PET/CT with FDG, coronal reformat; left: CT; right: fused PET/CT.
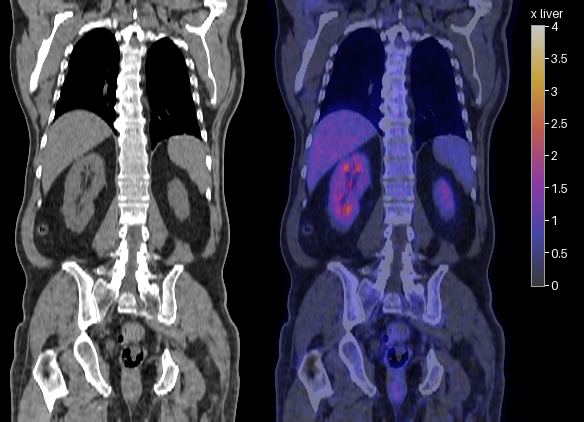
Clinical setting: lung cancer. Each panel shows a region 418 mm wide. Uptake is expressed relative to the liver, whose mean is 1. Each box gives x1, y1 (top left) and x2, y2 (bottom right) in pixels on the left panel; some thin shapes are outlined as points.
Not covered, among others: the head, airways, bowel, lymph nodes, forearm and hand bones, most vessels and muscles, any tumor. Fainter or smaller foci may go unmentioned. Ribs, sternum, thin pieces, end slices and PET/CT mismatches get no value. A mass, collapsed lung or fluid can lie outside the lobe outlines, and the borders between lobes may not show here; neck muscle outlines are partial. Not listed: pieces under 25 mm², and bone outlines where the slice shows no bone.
The plane lies in the back part of the trunk.
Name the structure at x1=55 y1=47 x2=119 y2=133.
Lower lobe of the right lung, about 0.4 x liver.
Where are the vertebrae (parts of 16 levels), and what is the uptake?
At x1=133 y1=9 x2=136 y2=18 and x1=113 y1=19 x2=117 y2=27 and x1=124 y1=22 x2=142 y2=33 and x1=122 y1=31 x2=131 y2=49 and x1=137 y1=31 x2=150 y2=40 and x1=121 y1=50 x2=140 y2=65 and x1=120 y1=66 x2=139 y2=77 and x1=119 y1=78 x2=139 y2=93 and x1=118 y1=94 x2=140 y2=105 and x1=118 y1=106 x2=143 y2=121 and x1=116 y1=122 x2=144 y2=140 and x1=119 y1=141 x2=146 y2=158 and x1=118 y1=159 x2=148 y2=177 and x1=118 y1=181 x2=148 y2=199 and x1=118 y1=203 x2=147 y2=221 and x1=119 y1=225 x2=126 y2=237 and x1=142 y1=225 x2=148 y2=240 and x1=110 y1=241 x2=127 y2=265 and x1=137 y1=244 x2=157 y2=265 and x1=97 y1=259 x2=123 y2=280 and x1=135 y1=263 x2=155 y2=280; about 0.8 x liver.
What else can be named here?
Spleen: x1=168 y1=138 x2=206 y2=193; about 0.7 x liver
Right paraspinal muscles: x1=111 y1=3 x2=131 y2=27; about 0.4 x liver
Lower lobe of the left lung: x1=145 y1=38 x2=200 y2=149; about 0.3 x liver
Left paraspinal muscles: x1=137 y1=6 x2=155 y2=30; about 0.3 x liver
Left gluteus maximus: x1=211 y1=328 x2=227 y2=374 and x1=203 y1=419 x2=207 y2=421; about 0.3 x liver
Liver: x1=42 y1=109 x2=110 y2=193; here 1.1 times the whole liver's mean
Right kidney: x1=62 y1=153 x2=104 y2=230; about 1.3 x liver
Upper lobe of the right lung: x1=70 y1=28 x2=116 y2=68; about 0.3 x liver
Right psoas muscle: x1=95 y1=197 x2=117 y2=252; about 0.3 x liver
Left iliac bone: x1=159 y1=266 x2=183 y2=324; about 0.6 x liver
Left ribs: x1=150 y1=34 x2=163 y2=40 and x1=174 y1=41 x2=187 y2=49 and x1=142 y1=47 x2=145 y2=52 and x1=186 y1=59 x2=193 y2=68 and x1=191 y1=75 x2=196 y2=87 and x1=193 y1=94 x2=199 y2=102 and x1=197 y1=109 x2=202 y2=121 and x1=201 y1=131 x2=206 y2=140 and x1=207 y1=156 x2=210 y2=168 and x1=207 y1=188 x2=210 y2=199
Right pelvic bone: outline 63,263 75,263 93,281 90,288 90,299 95,309 96,321 92,321 91,324 87,325 85,333 95,350 99,374 104,383 107,384 107,387 110,388 108,396 103,396 102,393 99,393 94,384 87,380 84,369 75,358 73,352 74,344 81,333 77,321 80,302 79,291 77,281 73,275 62,268; about 0.6 x liver
Right femur: x1=33 y1=350 x2=66 y2=412; about 0.3 x liver
Left kidney: x1=168 y1=178 x2=189 y2=218; about 1.1 x liver
Left scapula: outline 205,0 221,0 222,3 225,3 223,12 221,12 220,15 216,15 215,18 212,19 206,33 204,34 204,43 206,44 209,56 210,71 215,81 215,102 211,102 214,93 214,84 211,80 210,75 208,74 208,56 205,47 203,46 202,38 200,37 199,33 192,33 192,31 188,30 187,27 188,25 189,28 199,28 200,25 203,24 205,19 208,18 211,9 208,5 205,5; about 0.2 x liver
Left psoas muscle: x1=149 y1=200 x2=165 y2=243; about 0.3 x liver
Right scapula: outline 58,9 61,9 62,13 71,13 71,18 64,18 55,28 47,55 38,72 36,87 31,90 31,75 37,65 38,53 43,41 50,37; about 0.3 x liver
Left gluteus medius: x1=176 y1=275 x2=212 y2=340; about 0.2 x liver
Left pelvic bone: x1=154 y1=350 x2=177 y2=396; about 0.5 x liver
Right gluteus medius: x1=29 y1=272 x2=74 y2=358; about 0.3 x liver
Sacrum: x1=91 y1=278 x2=160 y2=321; about 0.6 x liver
Right ribs: x1=80 y1=19 x2=109 y2=33 and x1=116 y1=31 x2=120 y2=40 and x1=65 y1=44 x2=71 y2=55 and x1=61 y1=63 x2=66 y2=71 and x1=58 y1=75 x2=63 y2=83 and x1=53 y1=91 x2=59 y2=102 and x1=48 y1=109 x2=53 y2=124 and x1=41 y1=134 x2=45 y2=149 and x1=37 y1=166 x2=40 y2=177 and x1=38 y1=200 x2=40 y2=205
On PET there is increased uptake at x1=79 y1=166 x2=83 y2=171, x1=79 y1=206 x2=85 y2=212 and x1=91 y1=166 x2=93 y2=171, in or next to the right kidney (highest among them: up to 2.6 x liver).